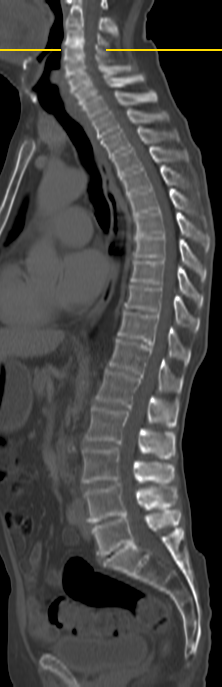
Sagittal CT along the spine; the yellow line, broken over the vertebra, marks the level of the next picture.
The line crosses the C4 vertebral body.
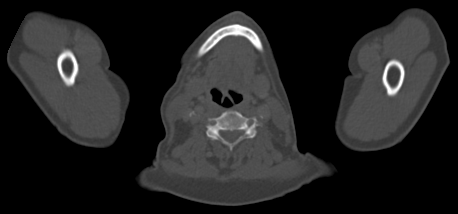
Axial CT, bone window.
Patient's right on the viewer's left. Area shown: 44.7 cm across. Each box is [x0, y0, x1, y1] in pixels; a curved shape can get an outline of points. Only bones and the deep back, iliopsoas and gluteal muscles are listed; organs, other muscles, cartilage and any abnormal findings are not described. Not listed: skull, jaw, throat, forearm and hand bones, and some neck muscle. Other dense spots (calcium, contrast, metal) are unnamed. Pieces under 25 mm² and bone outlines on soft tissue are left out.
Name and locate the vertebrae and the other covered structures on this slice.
| Structure | Location |
|---|---|
| C4 vertebra | [206, 111, 259, 150] |
| left humerus | [382, 57, 404, 96] |
| right humerus | [57, 47, 78, 86] |